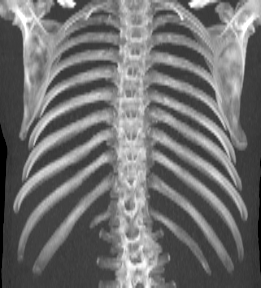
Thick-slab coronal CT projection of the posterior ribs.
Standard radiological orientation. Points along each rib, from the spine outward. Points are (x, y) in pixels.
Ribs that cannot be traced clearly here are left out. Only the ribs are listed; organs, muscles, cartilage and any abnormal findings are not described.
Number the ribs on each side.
Right rib 1: (104, 1)
Right rib 2: (105, 10)
Right rib 3: (107, 19)
Right rib 4: (107, 37) (86, 37) (65, 47)
Right rib 5: (106, 53) (85, 57) (63, 64)
Right rib 6: (103, 71) (81, 79) (59, 88)
Right rib 7: (101, 94) (80, 101) (59, 110)
Right rib 8: (101, 116) (81, 126) (60, 137)
Right rib 9: (102, 136) (81, 152) (60, 164)
Right rib 10: (102, 159) (81, 176) (60, 192)
Right rib 11: (101, 186) (80, 207) (61, 233)
Right rib 12: (101, 216)
Left rib 2: (163, 7)
Left rib 3: (165, 19) (186, 25)
Left rib 4: (165, 37) (186, 42)
Left rib 5: (164, 58) (183, 64) (203, 74)
Left rib 6: (160, 78) (180, 86) (201, 96)
Left rib 7: (159, 98) (180, 108) (201, 120)
Left rib 8: (159, 115) (181, 128) (202, 141)
Left rib 9: (160, 137) (181, 152) (202, 166)
Left rib 10: (160, 157) (181, 173) (201, 188)
Left rib 11: (160, 185) (180, 199) (202, 223)
Left rib 12: (159, 216) (182, 234) (208, 269)